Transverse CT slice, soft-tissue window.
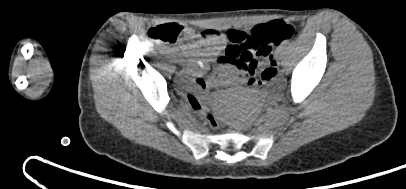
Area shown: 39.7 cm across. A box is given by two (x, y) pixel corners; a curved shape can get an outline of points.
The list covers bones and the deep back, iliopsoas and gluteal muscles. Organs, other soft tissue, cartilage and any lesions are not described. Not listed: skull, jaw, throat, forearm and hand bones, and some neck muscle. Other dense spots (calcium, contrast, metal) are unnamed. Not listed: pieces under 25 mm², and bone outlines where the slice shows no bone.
Pelvis.
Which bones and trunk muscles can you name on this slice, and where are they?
Structures:
Left ilium: (292, 33)-(326, 101)
Right ilium: (123, 35)-(168, 111) and (169, 124)-(175, 132)
Sacrum: (183, 133)-(272, 163)
Left gluteus maximus: outline (369, 87) (370, 102) (354, 121) (311, 139) (287, 155) (271, 158) (271, 148) (301, 120) (347, 102)
Right gluteus maximus: outline (98, 93) (120, 110) (176, 137) (188, 148) (193, 159) (177, 158) (124, 135) (101, 112) (97, 104)
Left gluteus medius: (306, 28)-(370, 112)
Right gluteus medius: outline (100, 40) (103, 40) (103, 56) (108, 67) (125, 90) (150, 111) (150, 116) (117, 106) (95, 89) (94, 57)
Left gluteus minimus: (318, 33)-(342, 90)
Right gluteus minimus: outline (115, 62) (119, 62) (127, 70) (139, 88) (142, 98) (138, 98) (126, 87) (115, 69) and (114, 31)-(122, 42)
Left iliopsoas: (277, 13)-(330, 66)
Right iliopsoas: (131, 20)-(171, 73)